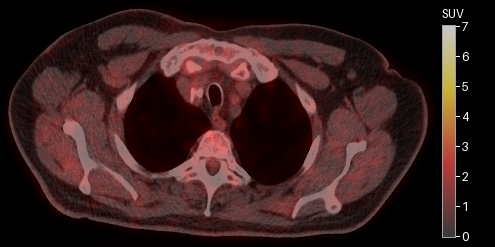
18F-FDG PET/CT, axial view; PET fused with CT.
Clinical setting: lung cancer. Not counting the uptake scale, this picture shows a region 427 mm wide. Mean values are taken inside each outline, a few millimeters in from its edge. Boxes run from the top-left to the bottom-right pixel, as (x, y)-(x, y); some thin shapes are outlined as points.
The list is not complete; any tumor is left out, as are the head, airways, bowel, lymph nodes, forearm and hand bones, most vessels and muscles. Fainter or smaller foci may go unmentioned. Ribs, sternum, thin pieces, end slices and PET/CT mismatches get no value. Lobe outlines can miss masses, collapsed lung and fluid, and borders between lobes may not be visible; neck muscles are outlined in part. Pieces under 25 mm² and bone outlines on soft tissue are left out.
Lower neck and top of the chest.
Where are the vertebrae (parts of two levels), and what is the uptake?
At (200, 130)-(231, 157) and outline (200, 161) (203, 161) (207, 175) (216, 175) (225, 162) (226, 169) (243, 181) (240, 186) (229, 181) (218, 185) (209, 198) (208, 214) (206, 184) (200, 178) (178, 180); SUVmean 1.6.
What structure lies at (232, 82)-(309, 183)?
Left upper lobe, SUVmean 0.4.
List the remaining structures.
Sternum: (187, 39)-(246, 63)
Right scapula: outline (67, 118) (82, 127) (88, 151) (94, 160) (115, 166) (116, 171) (134, 186) (138, 192) (136, 197) (133, 198) (119, 181) (98, 168) (88, 174) (89, 192) (81, 190) (83, 169) (76, 143) (63, 129); SUVmean 0.8
Right clavicle: (185, 60)-(200, 71)
Left deep back muscles: (215, 186)-(248, 212); SUVmean 0.7
Left ribs: (258, 58)-(277, 81) and (297, 87)-(314, 112) and (303, 138)-(319, 171) and (230, 158)-(249, 179)
Left scapula: outline (361, 140) (365, 142) (364, 149) (351, 158) (347, 171) (335, 187) (339, 208) (329, 211) (321, 199) (314, 199) (303, 204) (294, 214) (300, 198) (323, 189) (342, 171) (347, 145); SUVmean 0.8
Right deep back muscles: (170, 181)-(205, 208); SUVmean 0.8
Right ribs: (161, 52)-(180, 75) and (117, 87)-(132, 111) and (115, 136)-(143, 174) and outline (195, 153) (197, 156) (195, 163) (176, 175) (150, 177) (150, 173) (159, 173) (160, 175) (174, 169) (189, 160)
Right upper lobe: (126, 76)-(206, 169); SUVmean 0.4
Left clavicle: (231, 63)-(250, 78)